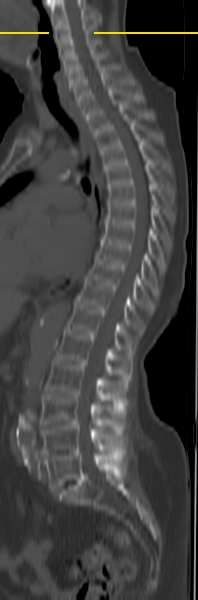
The yellow line on this side view shows where the following axial slice lies.
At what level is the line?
Level: C3.
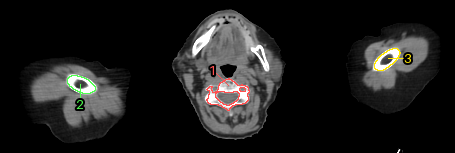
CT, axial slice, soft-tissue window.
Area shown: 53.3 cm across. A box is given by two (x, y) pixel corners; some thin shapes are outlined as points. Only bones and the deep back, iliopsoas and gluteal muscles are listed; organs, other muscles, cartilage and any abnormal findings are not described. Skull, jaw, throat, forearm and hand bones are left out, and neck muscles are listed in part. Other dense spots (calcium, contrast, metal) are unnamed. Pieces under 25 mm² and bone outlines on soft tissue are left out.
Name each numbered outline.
1: C3 vertebra
2: right humerus
3: left humerus